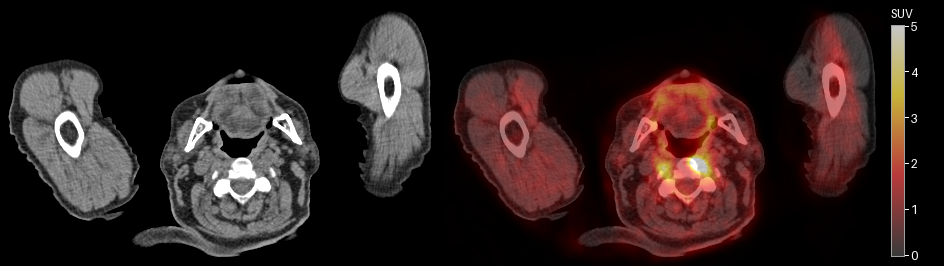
FDG PET/CT, axial slice; CT on the left, PET fused with CT on the right.
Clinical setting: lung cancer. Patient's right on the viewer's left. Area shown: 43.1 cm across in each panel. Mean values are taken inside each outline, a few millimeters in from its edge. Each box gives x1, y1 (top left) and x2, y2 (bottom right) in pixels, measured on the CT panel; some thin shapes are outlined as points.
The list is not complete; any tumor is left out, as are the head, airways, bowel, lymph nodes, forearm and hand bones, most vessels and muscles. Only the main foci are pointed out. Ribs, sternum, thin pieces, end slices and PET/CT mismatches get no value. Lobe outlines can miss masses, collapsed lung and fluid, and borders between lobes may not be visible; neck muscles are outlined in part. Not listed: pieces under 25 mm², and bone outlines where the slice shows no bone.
Level of the upper cervical spine.
| Structure | Location | Uptake |
|---|---|---|
| left humerus | x1=378 y1=61 x2=400 y2=117 | SUVmean about 1.4 |
| right humerus | x1=55 y1=111 x2=83 y2=158 | SUVmean about 0.9 |
| cervical vertebrae (parts of two levels) | x1=232 y1=157 x2=251 y2=165 and x1=269 y1=168 x2=274 y2=175 and x1=235 y1=170 x2=250 y2=175 and x1=228 y1=171 x2=239 y2=178 and x1=246 y1=171 x2=254 y2=178 and x1=252 y1=177 x2=270 y2=188 and outline 218,180 228,180 228,185 235,194 243,196 247,193 253,193 253,195 245,202 238,201 230,192 221,193 220,196 215,195 214,186 | - |
A focus of increased uptake lies at the level of the upper neck, left of the midline, next to the spine, at x1=243 y1=153 x2=266 y2=177; peak over SUV 5, where the scale ends. A focus of increased uptake lies at the level of the upper neck, right of the midline, next to the spine, at x1=212 y1=163 x2=226 y2=179; peak SUV 4.2 in this picture. A focus of increased uptake lies at the level of the upper neck, left of the midline, in front of the spine, at x1=263 y1=117 x2=268 y2=126; peak SUV 3.2 in this picture. At the edge of a vertebra, degenerative change or muscle can take up FDG; infection, inflammation or a tumor can look the same.